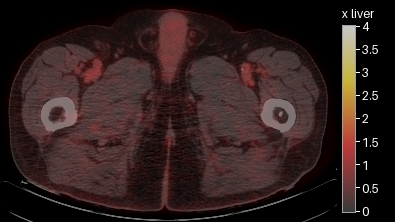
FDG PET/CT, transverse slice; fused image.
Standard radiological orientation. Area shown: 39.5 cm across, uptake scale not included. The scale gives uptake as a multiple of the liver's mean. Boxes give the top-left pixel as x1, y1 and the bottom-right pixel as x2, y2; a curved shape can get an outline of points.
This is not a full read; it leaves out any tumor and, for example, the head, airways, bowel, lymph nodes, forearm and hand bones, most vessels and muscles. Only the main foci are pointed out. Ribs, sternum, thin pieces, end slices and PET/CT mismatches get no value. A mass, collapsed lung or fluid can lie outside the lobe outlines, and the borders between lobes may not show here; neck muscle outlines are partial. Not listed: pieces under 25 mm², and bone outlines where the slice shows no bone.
Upper thighs.
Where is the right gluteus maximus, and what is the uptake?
At x1=46 y1=141 x2=124 y2=193; mean uptake 0.3 times the liver's.
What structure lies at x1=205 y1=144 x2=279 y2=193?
Left gluteus maximus, mean uptake 0.3 times the liver's.
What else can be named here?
Left femur: x1=261 y1=98 x2=295 y2=132; mean uptake 0.2 times the liver's
Right femur: x1=41 y1=97 x2=77 y2=130; mean uptake 0.3 times the liver's